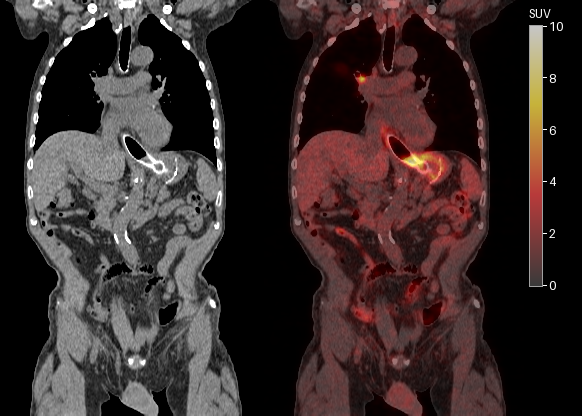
PET/CT with FDG, coronal slice; left: CT; right: fused PET/CT.
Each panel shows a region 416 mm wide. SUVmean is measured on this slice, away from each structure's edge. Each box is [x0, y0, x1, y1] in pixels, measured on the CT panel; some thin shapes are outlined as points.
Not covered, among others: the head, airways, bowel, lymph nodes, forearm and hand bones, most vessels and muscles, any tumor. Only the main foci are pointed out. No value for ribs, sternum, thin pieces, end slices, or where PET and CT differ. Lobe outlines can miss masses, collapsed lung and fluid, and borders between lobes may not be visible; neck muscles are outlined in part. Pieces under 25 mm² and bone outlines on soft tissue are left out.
The plane lies in the middle of the trunk.
Structures:
Gallbladder: [69, 176, 72, 181]
Liver: [32, 129, 124, 211]; SUVmean 2.0
Left lower lobe: [162, 96, 215, 164]; SUVmean 0.3
Right lower lobe: [34, 88, 99, 149]; SUVmean 0.3
Right middle lobe: [43, 82, 102, 119]; SUVmean 0.3
Left upper lobe: [139, 15, 207, 121]; SUVmean 0.3
Right upper lobe: [45, 19, 116, 85]; SUVmean 0.5
Pancreas: [94, 187, 115, 214] and [149, 186, 169, 201]; SUVmean 1.6
Spleen: [196, 157, 215, 200]; SUVmean 2.3
Stomach: [145, 152, 187, 181]; SUVmean 4.1; within 1 cm of its outline or inside it: peak SUV 8.9 in this picture
Myocardium: outline 157,112 164,114 168,121 171,122 171,136 163,145 151,147 141,140 139,131 151,141 159,141 163,138 165,124 155,115; SUVmean 1.5
Left atrium: [113, 96, 154, 130]; SUVmean 1.2
Right atrium: [104, 112, 120, 130]
Left ventricle: [141, 116, 164, 140]; SUVmean 1.3
Aorta: [113, 172, 143, 263] and [131, 47, 152, 65]; SUVmean 1.3
Left femoral artery: [177, 345, 180, 349]
Right external iliac or femoral artery: [90, 337, 98, 363]
Inferior vena cava: [99, 126, 117, 149]; SUVmean 1.4
Portal and splenic vein: outline 73,169 80,169 88,178 103,184 105,188 103,190 95,190 76,175; SUVmean 1.2
Pulmonary artery: [99, 73, 149, 93]; SUVmean 1.5
Left iliopsoas: [188, 313, 206, 351]
Right iliopsoas: [63, 313, 91, 361]; SUVmean 0.8
Left ilium: [210, 300, 214, 306]
Left pubic bone near the pubic tubercle: [141, 360, 144, 364]
Right pubic bone near the pubic tubercle: [128, 358, 131, 363]
Left clavicle: [163, 6, 171, 14]
Right clavicle: [88, 4, 95, 12]
Right humerus: [34, 0, 50, 8]
Vertebra: [118, 2, 134, 8]
Right ribs: [81, 19, 93, 29] and [63, 37, 70, 46] and [49, 58, 53, 65] and [41, 77, 44, 83] and [37, 92, 40, 100] and [33, 114, 37, 123] and [31, 135, 34, 145] and [27, 157, 31, 168] and [29, 186, 31, 198]
Left ribs: [160, 19, 171, 31] and [182, 41, 188, 50] and [198, 62, 203, 70] and [206, 81, 210, 89] and [211, 99, 213, 108] and [212, 118, 217, 128] and [214, 137, 218, 147] and [216, 159, 220, 170] and [216, 191, 220, 205] and [214, 223, 217, 228]
There is a focus of increased uptake in the chest, right of the midline, next to the right upper lobe and the pulmonary artery (peak SUV 7.2 in this picture), at [93, 75, 100, 83].